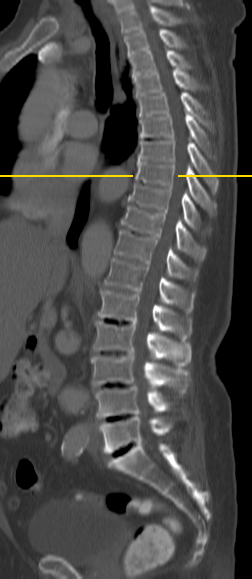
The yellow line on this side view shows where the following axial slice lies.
The line runs through the body of T8.
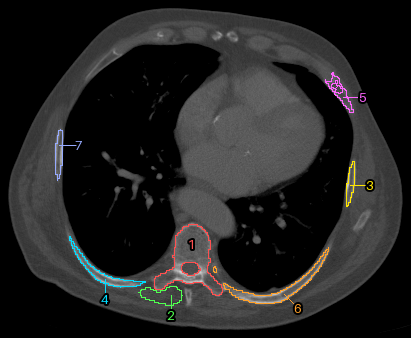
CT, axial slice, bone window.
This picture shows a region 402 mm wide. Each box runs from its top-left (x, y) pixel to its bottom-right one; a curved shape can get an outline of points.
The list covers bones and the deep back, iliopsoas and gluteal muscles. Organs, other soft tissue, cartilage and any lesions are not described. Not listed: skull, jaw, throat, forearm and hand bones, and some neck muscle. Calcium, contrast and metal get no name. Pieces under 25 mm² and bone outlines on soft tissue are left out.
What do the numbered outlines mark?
1: T8 vertebra
2: right deep back muscles
3: left rib
4: right rib
5: left rib
6: left rib
7: right rib
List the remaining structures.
Part of T7: (185, 289) to (191, 303)
Left scapula: (355, 212) to (368, 228)
Left deep back muscles: (194, 287) to (234, 311)
Right rib: (86, 48) to (120, 80)